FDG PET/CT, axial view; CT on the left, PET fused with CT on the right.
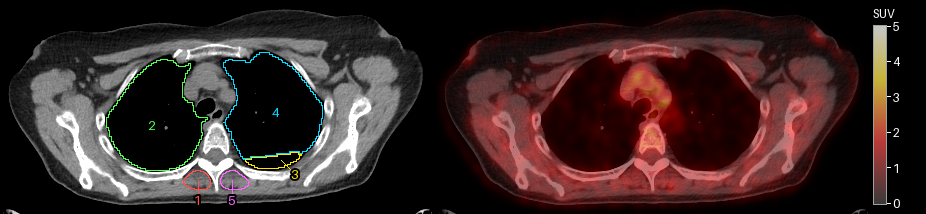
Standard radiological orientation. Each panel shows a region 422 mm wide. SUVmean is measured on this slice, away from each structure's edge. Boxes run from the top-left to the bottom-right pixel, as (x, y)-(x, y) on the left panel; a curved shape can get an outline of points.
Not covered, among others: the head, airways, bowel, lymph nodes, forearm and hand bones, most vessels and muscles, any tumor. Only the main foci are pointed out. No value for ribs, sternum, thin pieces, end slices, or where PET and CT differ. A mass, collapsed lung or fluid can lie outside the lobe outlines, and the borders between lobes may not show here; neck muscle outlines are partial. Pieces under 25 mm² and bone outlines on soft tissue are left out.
Chest.
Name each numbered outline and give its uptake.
1: right deep back muscles, SUVmean 1.3
2: right upper lobe, SUVmean 0.5
3: left lower lobe
4: left upper lobe, SUVmean 0.5
5: left deep back muscles, SUVmean 1.4
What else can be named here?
Left scapula: outline (358, 96) (368, 100) (370, 109) (355, 123) (358, 134) (356, 167) (347, 171) (350, 154) (345, 149) (336, 153) (307, 182) (312, 172) (345, 138) (349, 112); SUVmean 1.3
Right scapula: outline (63, 110) (73, 113) (83, 150) (126, 187) (125, 194) (109, 177) (96, 172) (91, 174) (90, 187) (82, 185) (73, 136) (56, 119); SUVmean 1.0
Sternum: (186, 44)-(241, 58)
Vertebra: (203, 125)-(229, 154) and outline (227, 158) (232, 163) (218, 175) (216, 186) (209, 173) (199, 165) (199, 161) (204, 160) (215, 166); SUVmean 2.0
Right ribs: (117, 72)-(134, 97) and (97, 115)-(104, 130) and (101, 137)-(114, 157) and outline (198, 157) (196, 163) (183, 175) (175, 178) (146, 180) (134, 176) (126, 169) (127, 167) (146, 172) (173, 171) (188, 165)
Left ribs: (293, 63)-(314, 89) and (324, 101)-(332, 117) and (313, 128)-(327, 155) and outline (235, 163) (255, 171) (290, 174) (280, 178) (255, 178) (246, 174)